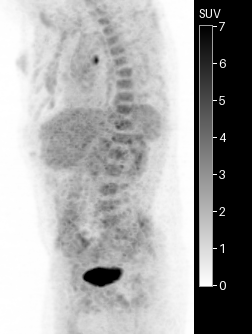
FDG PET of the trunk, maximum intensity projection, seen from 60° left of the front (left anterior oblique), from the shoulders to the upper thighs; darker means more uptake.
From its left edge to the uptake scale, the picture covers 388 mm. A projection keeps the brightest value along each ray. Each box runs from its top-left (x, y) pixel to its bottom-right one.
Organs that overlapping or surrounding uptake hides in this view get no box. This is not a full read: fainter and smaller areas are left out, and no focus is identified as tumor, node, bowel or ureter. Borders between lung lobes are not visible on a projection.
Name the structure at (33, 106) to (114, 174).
Liver, projected value about SUV 2.6.
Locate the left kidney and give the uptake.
At (118, 129) to (152, 186); peak SUV 4.7 in this picture.
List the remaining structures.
Urinary bladder: (80, 264) to (125, 289); peak over SUV 7, where the scale ends
Right kidney: (78, 134) to (116, 186); peak SUV 4.3 in this picture
Spleen: (124, 102) to (164, 148); projected value about SUV 2.4
Focal uptake in the chest, right of the midline, at (89, 54) to (99, 64): peak SUV 6.6 in this picture.